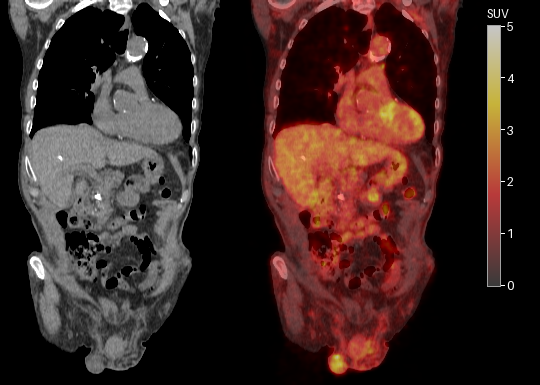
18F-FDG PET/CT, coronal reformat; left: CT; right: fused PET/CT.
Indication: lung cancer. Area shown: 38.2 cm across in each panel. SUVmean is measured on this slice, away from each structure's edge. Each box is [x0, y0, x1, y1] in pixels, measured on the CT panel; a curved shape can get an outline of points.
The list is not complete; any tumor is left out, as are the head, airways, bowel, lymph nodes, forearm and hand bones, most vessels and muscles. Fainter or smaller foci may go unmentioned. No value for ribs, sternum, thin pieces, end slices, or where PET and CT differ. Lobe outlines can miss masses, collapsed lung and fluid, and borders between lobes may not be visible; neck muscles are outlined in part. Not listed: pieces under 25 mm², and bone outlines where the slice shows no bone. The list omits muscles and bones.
The plane lies in the middle of the trunk.
Gallbladder: [67, 192, 75, 206]. Liver, [31, 123, 155, 208] and [76, 181, 84, 194], SUVmean 2.5. The right lower lobe is at [30, 104, 83, 136], SUVmean 0.5. Right middle lobe [35, 77, 93, 122]: SUVmean 0.5. Left upper lobe, [131, 4, 192, 141] and [189, 148, 190, 152], SUVmean 0.4. Right upper lobe, [38, 7, 123, 83], SUVmean 0.4. Pancreas [95, 169, 124, 196]: SUVmean 1.9. The stomach is at [130, 155, 162, 192], SUVmean 2.3. Myocardium, [129, 102, 181, 143], SUVmean 2.8. Right atrium [92, 97, 118, 134]: SUVmean 2.0. Left ventricle, [147, 109, 176, 138], SUVmean 2.3. Right ventricle, [116, 114, 151, 143], SUVmean 2.1. Aorta, [127, 37, 145, 55] and [114, 91, 130, 110], SUVmean 2.0. The portal and splenic vein is at [73, 165, 99, 180], SUVmean 2.0. Pulmonary artery [113, 67, 146, 101]: SUVmean 2.1.